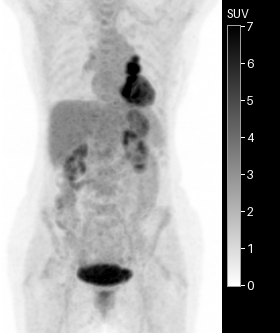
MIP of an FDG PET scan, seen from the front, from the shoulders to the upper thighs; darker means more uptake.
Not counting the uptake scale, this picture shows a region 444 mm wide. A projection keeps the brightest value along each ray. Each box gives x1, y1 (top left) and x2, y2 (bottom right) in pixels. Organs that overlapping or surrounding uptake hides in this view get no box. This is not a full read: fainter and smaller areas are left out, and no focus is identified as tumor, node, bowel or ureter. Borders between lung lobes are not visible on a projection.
The heart is at x1=89 y1=64 x2=154 y2=113, peak above SUV 7, the top of the scale. Liver x1=46 y1=100 x2=154 y2=171: projected value about SUV 3.1. Left kidney, x1=116 y1=124 x2=150 y2=177, peak SUV 6.2 in this picture. Right kidney x1=60 y1=139 x2=89 y2=186: peak SUV 5.6 in this picture. Urinary bladder, x1=76 y1=262 x2=132 y2=287, peak above SUV 7, the top of the scale.
A focus of increased uptake lies in the chest, left of the midline, at x1=124 y1=55 x2=140 y2=75; peak above SUV 7, the top of the scale.